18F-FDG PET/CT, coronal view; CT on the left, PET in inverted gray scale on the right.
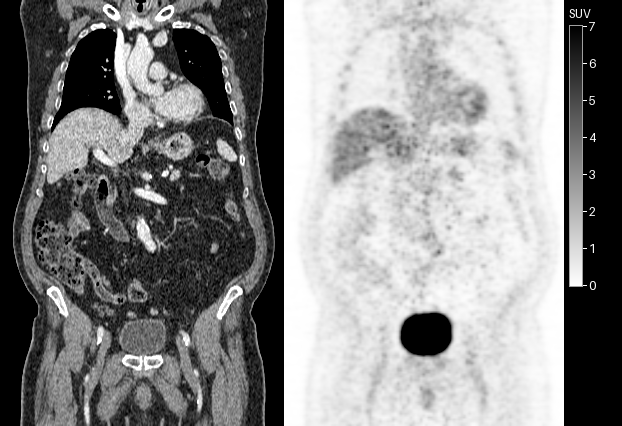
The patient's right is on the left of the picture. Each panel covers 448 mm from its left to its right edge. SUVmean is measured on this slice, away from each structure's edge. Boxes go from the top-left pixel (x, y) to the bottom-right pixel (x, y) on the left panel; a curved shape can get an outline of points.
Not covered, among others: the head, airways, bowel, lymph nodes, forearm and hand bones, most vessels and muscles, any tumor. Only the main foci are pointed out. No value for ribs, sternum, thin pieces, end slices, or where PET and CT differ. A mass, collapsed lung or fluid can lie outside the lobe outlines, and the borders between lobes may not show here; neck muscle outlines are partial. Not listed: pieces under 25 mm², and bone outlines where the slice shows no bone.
The plane lies in the middle of the trunk.
Structures:
- Bladder: (119, 319) to (164, 354); peak above the display maximum of SUV 7
- Liver: (46, 109) to (132, 183); mean SUV 2.9
- Lower lobe of the left lung: (228, 120) to (231, 123)
- Lower lobe of the right lung: outline (73, 103) (99, 103) (118, 113) (108, 112) (98, 106) (80, 106) (62, 115) (52, 128) (54, 118) (62, 105) (72, 105)
- Middle lobe of the right lung: (61, 81) to (119, 112); mean SUV 0.6, well below the liver
- Upper lobe of the left lung: (172, 28) to (231, 119); mean SUV 0.5, well below the liver
- Upper lobe of the right lung: (65, 30) to (116, 83); mean SUV 0.5, well below the liver
- Pancreas: (169, 169) to (180, 179) and (108, 191) to (115, 202)
- Spleen: (216, 139) to (236, 160); mean SUV 2.0, below the liver
- Stomach with its contents: (152, 131) to (193, 160); mean SUV 2.3, below the liver
- Left lobe of the thyroid: (139, 19) to (151, 29)
- Right lobe of the thyroid: (127, 15) to (138, 27)
- Heart muscle: (169, 83) to (203, 125); mean SUV 2.6, similar to the liver
- Left atrium: (152, 92) to (171, 115); mean SUV 2.4, below the liver
- Right atrium: (125, 94) to (151, 123); mean SUV 2.1, below the liver
- Left ventricle: (166, 90) to (193, 119); mean SUV 2.3, below the liver
- Aorta: (127, 45) to (162, 95) and (136, 214) to (156, 252); mean SUV 2.1, below the liver
- Left external iliac or femoral artery: (180, 330) to (189, 344)
- Right external iliac or femoral artery: (97, 327) to (102, 342)
- Left external iliac or femoral vein: (175, 334) to (191, 371); mean SUV 1.5, below the liver
- Right external iliac or femoral vein: (96, 330) to (110, 369); mean SUV 1.0, well below the liver
- IVC: (122, 120) to (146, 145); mean SUV 2.1, below the liver
- Portal or splenic vein: (92, 148) to (113, 164) and (162, 169) to (168, 175); mean SUV 1.6, below the liver
- Pulmonary artery: (148, 62) to (165, 80); mean SUV 2.1, below the liver
- Left gluteus minimus: (226, 302) to (236, 318)
- Right gluteus minimus: (52, 306) to (55, 316)
- Left iliopsoas muscle: (193, 291) to (225, 372); mean SUV 0.8
- Right iliopsoas muscle: (67, 302) to (92, 371); mean SUV 0.8
- Left iliac bone: outline (233, 285) (240, 287) (241, 292) (228, 304) (225, 312) (218, 318) (219, 308) (224, 303) (224, 298); mean SUV 1.2
- Left pubis: (144, 355) to (162, 371); mean SUV 1.9
- Right iliac bone: (47, 285) to (67, 316); mean SUV 1.0
- Right pubis: (122, 355) to (141, 371); mean SUV 1.8
- Left clavicle: (155, 6) to (173, 22); mean SUV 1.2
- Right clavicle: (103, 6) to (118, 20); mean SUV 1.1
- Right ribs: (90, 24) to (104, 29) and (79, 30) to (86, 37) and (66, 47) to (74, 55) and (61, 62) to (67, 70) and (57, 81) to (63, 91) and (56, 98) to (60, 108) and (47, 116) to (53, 127) and (43, 141) to (47, 151) and (42, 165) to (45, 172)
- Left ribs: (172, 21) to (189, 27) and (196, 26) to (203, 33) and (211, 38) to (219, 42) and (218, 51) to (226, 57) and (222, 66) to (227, 74) and (225, 83) to (229, 93) and (230, 101) to (235, 113) and (235, 128) to (240, 138) and (240, 154) to (244, 164) and (243, 188) to (247, 196)